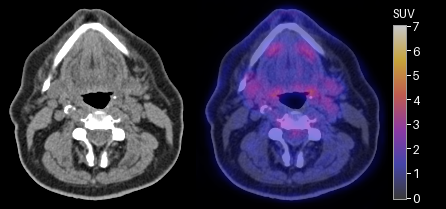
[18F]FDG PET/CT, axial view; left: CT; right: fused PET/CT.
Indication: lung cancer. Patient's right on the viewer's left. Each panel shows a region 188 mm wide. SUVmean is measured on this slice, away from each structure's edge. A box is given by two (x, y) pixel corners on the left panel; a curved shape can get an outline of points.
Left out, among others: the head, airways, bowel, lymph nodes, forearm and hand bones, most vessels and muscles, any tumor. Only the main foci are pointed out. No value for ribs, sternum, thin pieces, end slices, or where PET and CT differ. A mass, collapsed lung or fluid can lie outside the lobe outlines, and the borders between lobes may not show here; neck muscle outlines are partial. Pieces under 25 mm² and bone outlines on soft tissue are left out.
Level of the upper cervical spine.
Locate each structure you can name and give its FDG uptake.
Cervical vertebrae (parts of two levels): outline (87, 115) (91, 115) (97, 123) (106, 117) (119, 120) (113, 123) (113, 128) (122, 130) (123, 139) (114, 136) (112, 132) (114, 130) (111, 128) (87, 128) (84, 121) (81, 120) and (74, 127)-(85, 137) and (77, 135)-(93, 165) and (101, 152)-(106, 166)